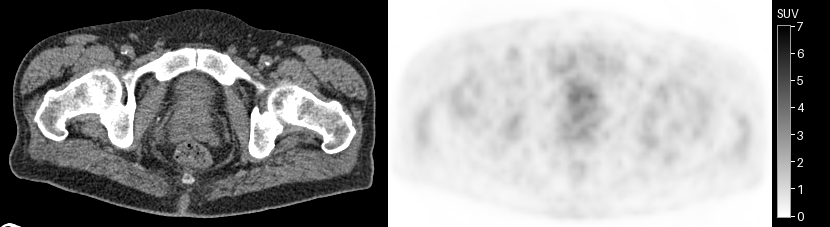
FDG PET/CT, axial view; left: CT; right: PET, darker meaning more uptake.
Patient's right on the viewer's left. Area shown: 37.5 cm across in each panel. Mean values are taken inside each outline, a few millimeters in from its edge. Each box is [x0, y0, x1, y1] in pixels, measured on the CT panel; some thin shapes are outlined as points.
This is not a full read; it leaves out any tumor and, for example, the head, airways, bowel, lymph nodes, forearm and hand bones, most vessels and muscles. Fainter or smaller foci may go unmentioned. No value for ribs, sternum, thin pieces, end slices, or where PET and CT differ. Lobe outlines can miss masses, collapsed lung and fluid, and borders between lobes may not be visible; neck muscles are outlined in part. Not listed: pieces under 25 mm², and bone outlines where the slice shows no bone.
The slice passes through the pelvis.
Urinary bladder, [175, 73, 214, 106], peak SUV 3.6 in this picture. Left femoral artery at [265, 57, 271, 65]. Right femoral artery: [120, 44, 128, 54]. Left femoral vein: [259, 57, 265, 68]. Right femoral vein: [128, 49, 133, 56]. Left gluteus maximus, [209, 152, 351, 197], SUVmean about 0.6. The right gluteus maximus is at [34, 141, 167, 196], SUVmean about 0.6. Left iliopsoas, [279, 60, 318, 91], SUVmean about 0.9. The right iliopsoas is at [83, 46, 114, 63], SUVmean about 0.8. Left acetabulum and ischium [249, 107, 282, 157]: SUVmean about 1.4. The left pubic bone is at [197, 49, 248, 85], SUVmean about 1.6. Left acetabulum and superior pubic ramus: [255, 83, 264, 89]. Right acetabulum, ischium and pubic bone, outline 180,49 194,50 193,68 167,80 157,79 153,71 143,72 137,77 133,86 131,143 128,146 112,143 108,129 100,120 100,113 128,102 128,87 123,77 158,60 166,52, SUVmean about 1.6. The coccyx or lowest sacrum is at [183, 175, 193, 182]. Left femur, [267, 83, 355, 153], SUVmean about 0.9. Right femur [34, 69, 121, 140]: SUVmean about 1.0.